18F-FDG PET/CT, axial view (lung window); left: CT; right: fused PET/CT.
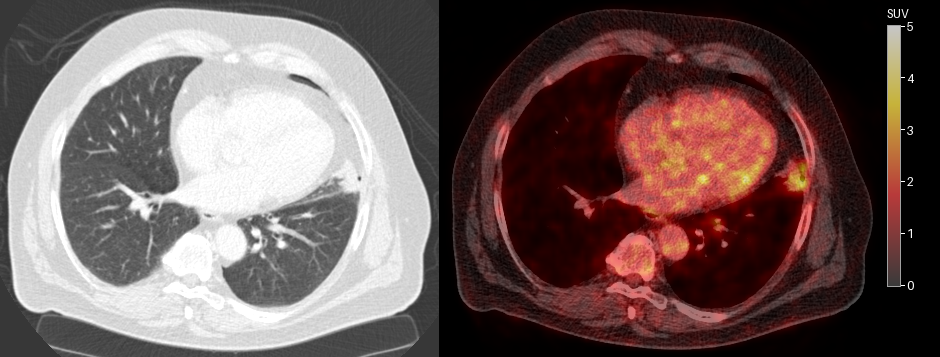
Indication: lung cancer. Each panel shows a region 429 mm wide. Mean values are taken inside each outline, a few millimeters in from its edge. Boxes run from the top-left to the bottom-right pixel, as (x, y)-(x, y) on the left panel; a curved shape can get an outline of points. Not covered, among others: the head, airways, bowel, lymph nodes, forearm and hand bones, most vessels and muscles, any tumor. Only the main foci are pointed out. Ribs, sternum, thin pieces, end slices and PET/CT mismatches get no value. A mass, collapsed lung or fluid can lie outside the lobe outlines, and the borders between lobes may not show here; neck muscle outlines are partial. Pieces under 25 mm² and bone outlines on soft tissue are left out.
Chest.
Anatomy and uptake:
Left lower lobe: (223, 196)-(357, 307); SUVmean about 0.7
Right lower lobe: (59, 165)-(198, 286); SUVmean about 0.5
Right middle lobe: (61, 56)-(202, 180); SUVmean about 0.5
Left upper lobe: outline (333, 176) (335, 176) (336, 195) (296, 203) and (290, 74)-(319, 87)
Myocardium: outline (292, 114) (317, 114) (328, 122) (335, 136) (334, 153) (322, 175) (305, 192) (282, 203) (267, 203) (263, 200) (266, 194) (300, 181) (320, 161) (326, 150) (326, 133) (317, 124) (299, 124) (263, 146) (246, 146) (239, 142) (276, 119); SUVmean about 2.1
Left atrium: (187, 165)-(263, 210); SUVmean about 1.9
Right atrium: (172, 104)-(223, 172); SUVmean about 1.7
Left ventricle: (233, 125)-(326, 195); SUVmean about 2.1
Right ventricle: (209, 87)-(314, 141); SUVmean about 1.9
Aorta: (216, 225)-(246, 261); SUVmean about 2.0
Left deep back muscles: (195, 302)-(242, 330); SUVmean about 0.9
Right deep back muscles: (122, 290)-(182, 318); SUVmean about 0.8
Vertebrae (parts of two levels): (167, 236)-(211, 281) and (163, 282)-(223, 307) and (186, 307)-(191, 317); SUVmean about 1.9
Right ribs: (53, 127)-(65, 158) and outline (53, 193) (54, 193) (54, 195) (55, 196) (55, 200) (57, 201) (57, 203) (58, 204) (58, 210) (60, 211) (60, 218) (61, 219) (61, 224) (63, 225) (63, 230) (65, 231) (65, 237) (66, 238) (65, 240) (66, 241) (66, 246) (68, 247) (68, 249) (69, 250) (69, 254) (71, 255) (72, 260) (74, 261) (74, 263) (76, 265) (77, 265) (77, 267) (78, 268) (80, 268) (81, 274) (82, 275) (85, 275) (85, 277) (86, 278) (88, 278) (88, 280) (89, 281) (87, 280) (87, 279) (85, 277) (84, 277) (84, 276) (82, 275) (80, 272) (79, 272) (78, 268) (75, 266) (75, 264) (73, 263) (72, 261) (72, 259) (69, 257) (69, 253) (67, 252) (66, 247) (64, 246) (64, 244) (62, 243) (62, 241) (61, 240) (61, 236) (59, 235) (58, 227) (56, 226) (55, 216) (53, 215) (53, 208) (52, 207) (52, 194)
Left ribs: outline (350, 110) (362, 125) (368, 139) (371, 154) (369, 172) (369, 167) (361, 155) (360, 142) (349, 118) (352, 113) and (352, 205)-(366, 249) and outline (229, 299) (259, 313) (283, 315) (271, 321) (255, 320) (236, 310) (228, 302)
There is a focus of increased uptake in the chest, left of the midline (peak SUV 4.0 in this picture), at (355, 180)-(360, 185).